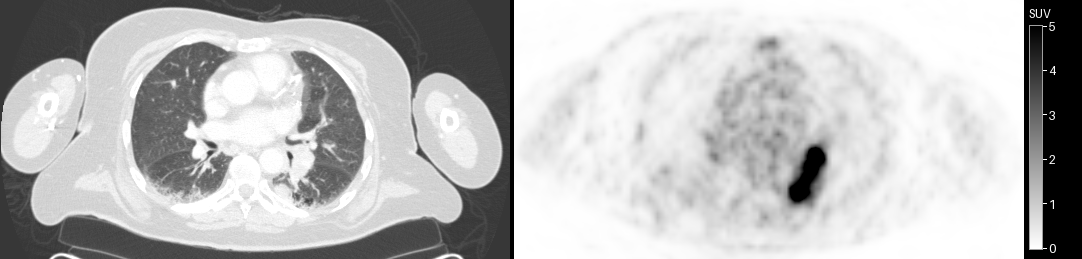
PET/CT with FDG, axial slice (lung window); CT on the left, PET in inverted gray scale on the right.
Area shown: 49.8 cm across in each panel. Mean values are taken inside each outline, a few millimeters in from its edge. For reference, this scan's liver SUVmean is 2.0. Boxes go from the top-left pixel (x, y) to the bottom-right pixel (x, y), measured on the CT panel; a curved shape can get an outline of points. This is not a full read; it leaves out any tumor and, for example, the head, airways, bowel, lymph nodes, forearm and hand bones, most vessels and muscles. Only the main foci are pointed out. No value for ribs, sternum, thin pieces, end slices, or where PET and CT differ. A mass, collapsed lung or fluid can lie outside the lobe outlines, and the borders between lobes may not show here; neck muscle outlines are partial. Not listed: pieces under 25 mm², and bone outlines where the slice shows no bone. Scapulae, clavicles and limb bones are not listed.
Thoracic level.
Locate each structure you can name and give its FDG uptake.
Anatomy and uptake:
Left lower lobe: (302, 163) to (353, 207); SUVmean about 0.6, well below the liver
Right lower lobe: (140, 149) to (231, 202); SUVmean about 0.9, below the liver
Right middle lobe: (152, 82) to (205, 151)
Left upper lobe: (291, 51) to (365, 176); SUVmean about 0.6, well below the liver
Right upper lobe: outline (198, 42) (219, 46) (233, 52) (234, 56) (213, 72) (205, 87) (191, 81) (184, 82) (171, 92) (170, 108) (154, 122) (151, 132) (154, 144) (170, 153) (140, 168) (135, 161) (131, 136) (138, 89) (147, 74) (169, 52); SUVmean about 0.3, well below the liver
Left atrium: (231, 112) to (279, 141); SUVmean about 1.5, below the liver
Right atrium: (204, 82) to (217, 107)
Aorta: (220, 74) to (254, 105) and (260, 148) to (283, 173); SUVmean about 1.3, below the liver
Junction of the right ventricular outflow tract and the main pulmonary artery: (244, 54) to (288, 90); SUVmean about 1.3, below the liver
Left deep back muscles: (249, 206) to (288, 227); SUVmean about 1.0
Right deep back muscles: (203, 205) to (240, 222); SUVmean about 0.8
Sternum: (239, 38) to (265, 52)
Vertebrae (parts of two levels): (231, 156) to (259, 179) and (231, 188) to (240, 199) and (251, 189) to (260, 199) and (214, 200) to (227, 208) and (263, 202) to (276, 211) and (241, 203) to (250, 216)
Right ribs: (175, 39) to (188, 47) and (131, 76) to (140, 98) and (123, 122) to (130, 148) and (132, 169) to (145, 191) and outline (229, 180) (232, 182) (232, 189) (208, 210) (183, 211) (175, 208) (178, 205) (190, 205) (207, 199) (221, 190)
Left ribs: (315, 51) to (356, 91) and (366, 122) to (373, 141) and (361, 159) to (370, 179) and outline (263, 180) (274, 194) (302, 211) (303, 215) (292, 215) (279, 210) (261, 191) (260, 184) and (331, 192) to (353, 211)
An area of increased uptake lies in the chest, left of the midline, next to a left rib, covering (273, 144) to (312, 202); peak over SUV 5, where the scale ends.